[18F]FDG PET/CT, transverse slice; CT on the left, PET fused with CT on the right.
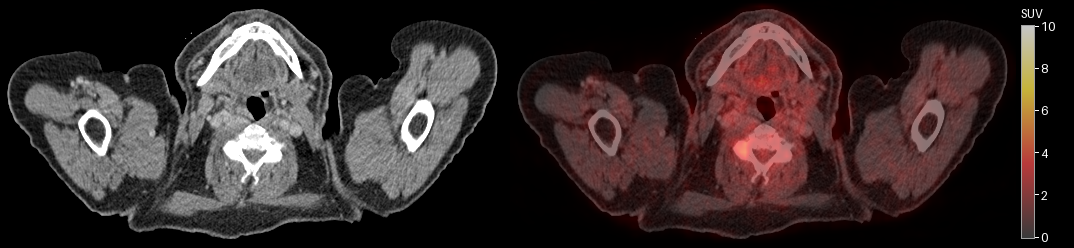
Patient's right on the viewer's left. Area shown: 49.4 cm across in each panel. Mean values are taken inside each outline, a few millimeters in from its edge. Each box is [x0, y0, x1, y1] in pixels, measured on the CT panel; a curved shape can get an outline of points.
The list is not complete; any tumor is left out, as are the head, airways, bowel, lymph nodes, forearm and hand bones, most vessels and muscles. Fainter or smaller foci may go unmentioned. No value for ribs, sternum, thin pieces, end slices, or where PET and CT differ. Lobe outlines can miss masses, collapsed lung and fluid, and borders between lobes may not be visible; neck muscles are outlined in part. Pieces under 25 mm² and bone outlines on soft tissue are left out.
Level of the middle cervical spine.
Anatomy and uptake:
Left humerus: [401, 99, 433, 152]; SUVmean 0.9
Right humerus: [79, 109, 110, 155]; SUVmean 0.8
Cervical vertebrae (parts of two levels): [244, 123, 263, 135] and outline 264,134 282,143 279,161 263,161 254,172 256,182 251,173 241,181 248,171 242,161 231,158 223,148 228,142 239,142 240,136 259,140
Focal uptake in the spine, at [230, 139, 239, 154]: peak SUV 4.6 in this picture.